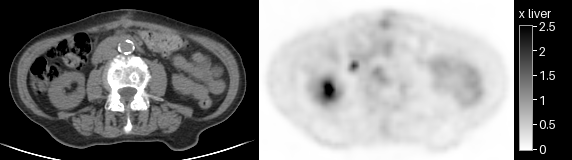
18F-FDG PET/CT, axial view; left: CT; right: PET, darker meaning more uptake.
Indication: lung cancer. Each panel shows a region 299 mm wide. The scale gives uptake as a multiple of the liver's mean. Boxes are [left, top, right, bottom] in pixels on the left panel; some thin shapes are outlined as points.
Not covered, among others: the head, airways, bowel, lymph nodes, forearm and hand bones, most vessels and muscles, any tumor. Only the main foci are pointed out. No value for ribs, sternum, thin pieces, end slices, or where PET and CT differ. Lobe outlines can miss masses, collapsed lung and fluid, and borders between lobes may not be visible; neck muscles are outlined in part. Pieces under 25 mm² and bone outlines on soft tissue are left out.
Abdominal level.
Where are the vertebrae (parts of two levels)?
At [105, 57, 161, 109] and [130, 100, 141, 109] and [112, 101, 123, 110] and [125, 120, 131, 132].
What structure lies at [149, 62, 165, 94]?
Left psoas, mean uptake 0.3 times the liver's.
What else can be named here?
Right kidney: [48, 72, 84, 108]; mean uptake 1.1 times the liver's
Right psoas: [87, 70, 101, 98]; mean uptake 0.3 times the liver's
Left deep back muscles: [134, 106, 177, 133]; mean uptake 0.3 times the liver's
Aorta: [118, 40, 134, 53]
Inferior vena cava: [103, 48, 116, 58]
Right deep back muscles: [74, 110, 121, 136]; mean uptake 0.3 times the liver's
Increased uptake in or close to the right kidney lies at [65, 82, 74, 97]; peak above 2.5 times the liver's mean, the top of the scale.